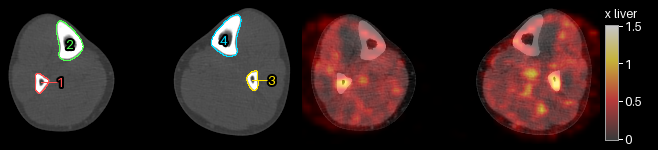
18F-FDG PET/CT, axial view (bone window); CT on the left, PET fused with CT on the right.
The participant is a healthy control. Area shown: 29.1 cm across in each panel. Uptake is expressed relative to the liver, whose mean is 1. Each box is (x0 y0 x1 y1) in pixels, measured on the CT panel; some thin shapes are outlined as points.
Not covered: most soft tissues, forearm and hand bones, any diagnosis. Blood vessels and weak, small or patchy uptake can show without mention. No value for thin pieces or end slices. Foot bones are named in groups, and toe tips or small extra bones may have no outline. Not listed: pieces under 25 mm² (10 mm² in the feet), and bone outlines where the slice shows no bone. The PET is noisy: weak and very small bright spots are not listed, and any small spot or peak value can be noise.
Lower legs.
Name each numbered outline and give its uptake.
1: right fibula
2: right tibia, mean uptake 0.3 times the liver's
3: left fibula
4: left tibia, mean uptake 0.3 times the liver's